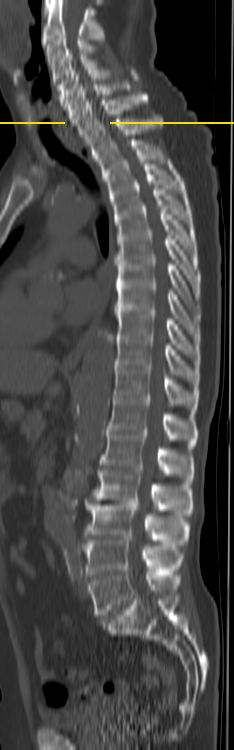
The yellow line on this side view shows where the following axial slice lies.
The line crosses the C7 vertebral body.
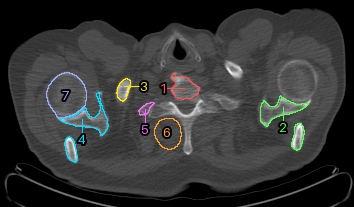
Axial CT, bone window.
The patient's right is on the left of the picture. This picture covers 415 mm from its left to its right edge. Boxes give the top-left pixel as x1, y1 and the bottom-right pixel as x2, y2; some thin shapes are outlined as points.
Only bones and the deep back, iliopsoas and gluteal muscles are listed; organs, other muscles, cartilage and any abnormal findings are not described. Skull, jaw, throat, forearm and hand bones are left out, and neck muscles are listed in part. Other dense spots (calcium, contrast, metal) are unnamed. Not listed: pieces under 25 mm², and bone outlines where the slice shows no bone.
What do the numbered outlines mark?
1: C7
2: left scapula
3: right clavicle
4: right scapula
5: right rib 1
6: right paraspinal muscles
7: right humerus
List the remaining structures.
Part of T1: outline 195,98 217,105 219,111 204,112 195,118 190,127 191,151 186,153 185,132 181,121 172,114 154,118 149,113 156,105 172,102 181,113 187,115 196,105 193,100
Left rib 1: x1=210 y1=94 x2=238 y2=108
Left clavicle: x1=224 y1=60 x2=241 y2=78
Left humerus: x1=278 y1=60 x2=317 y2=103
Left paraspinal muscles: x1=194 y1=116 x2=218 y2=149